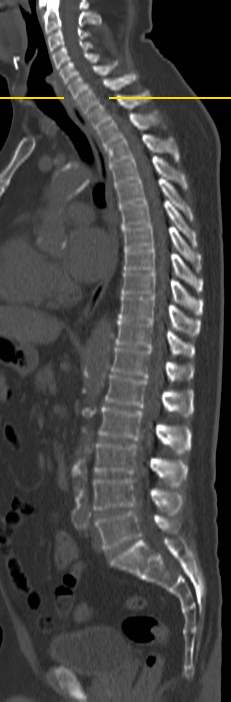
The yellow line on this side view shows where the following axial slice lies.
Level: C7.
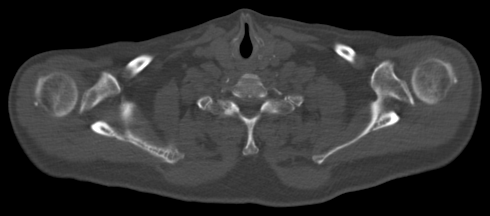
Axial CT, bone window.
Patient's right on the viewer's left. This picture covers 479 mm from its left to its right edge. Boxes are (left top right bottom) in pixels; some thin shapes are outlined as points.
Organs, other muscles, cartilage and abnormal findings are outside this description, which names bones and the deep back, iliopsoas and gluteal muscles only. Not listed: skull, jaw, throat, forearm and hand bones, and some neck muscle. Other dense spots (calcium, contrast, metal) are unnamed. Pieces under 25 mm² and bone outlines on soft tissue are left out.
Part of C6: (242 74 258 78). C7 vertebra: (221 80 281 96). The part of T1 is at (207 99 240 115) and (262 97 293 115) and (241 116 258 153). The left 1st rib is at (285 95 303 106). Right 1st rib: (198 96 213 109). Left clavicle at (334 43 356 63). Right clavicle at (125 54 152 76). Left humerus at (410 57 456 104). Right humerus at (33 71 78 117). Left scapula at outline 385,60 393,63 394,74 407,84 414,105 391,99 389,104 399,116 396,123 366,135 318,163 315,155 352,139 366,126 370,117 369,105 378,98 371,76. Right scapula at outline 132,103 137,110 133,116 153,125 143,134 149,137 145,139 163,146 172,144 181,156 175,162 153,157 90,128 99,119 110,119 112,126 124,129 112,119 118,106 and (78 71 120 114). Left deep back muscles: (258 116 287 152). The right deep back muscles are at (210 117 243 152).